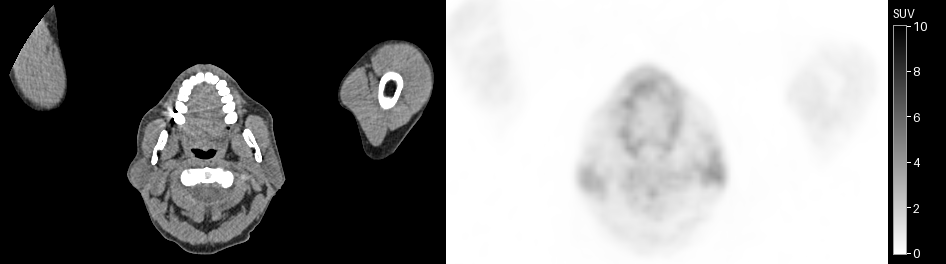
18F-FDG PET/CT, transverse slice; left: CT; right: PET, darker meaning more uptake.
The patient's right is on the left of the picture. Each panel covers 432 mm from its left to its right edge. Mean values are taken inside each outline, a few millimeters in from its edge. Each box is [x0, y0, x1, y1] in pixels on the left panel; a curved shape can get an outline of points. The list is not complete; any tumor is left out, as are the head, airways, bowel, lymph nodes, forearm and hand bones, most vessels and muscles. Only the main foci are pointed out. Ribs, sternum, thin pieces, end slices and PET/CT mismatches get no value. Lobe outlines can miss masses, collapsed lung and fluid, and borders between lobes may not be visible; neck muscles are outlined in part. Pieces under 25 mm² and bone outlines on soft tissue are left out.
Level of the upper cervical spine.
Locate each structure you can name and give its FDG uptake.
Left humerus [378, 72, 402, 110]: SUVmean about 0.4. Cervical vertebrae (parts of two levels) at [189, 168, 222, 182] and [182, 171, 190, 184] and [222, 171, 231, 187].
There is a focus of increased uptake at the level of the upper neck, far left of the midline (peak SUV 4.0 in this picture), at [254, 152, 277, 182]. A focus of increased uptake lies at the level of the upper neck, over 4 cm in front of the spine, at [175, 78, 211, 113]; peak SUV 3.9 in this picture. Focal uptake at the level of the upper neck, right of the midline, in front of the spine, at [173, 124, 197, 156]: peak SUV 3.6 in this picture. Focal uptake at the level of the upper neck, over 4 cm in front of the spine, at [223, 112, 233, 137]: peak SUV 3.3 in this picture. Focal uptake at the level of the upper neck, left of the midline, in front of the spine, at [216, 143, 224, 150]: peak SUV 3.1 in this picture. There is a focus of increased uptake at the level of the upper neck, far right of the midline (peak SUV 3.0 in this picture), at [138, 171, 147, 186].